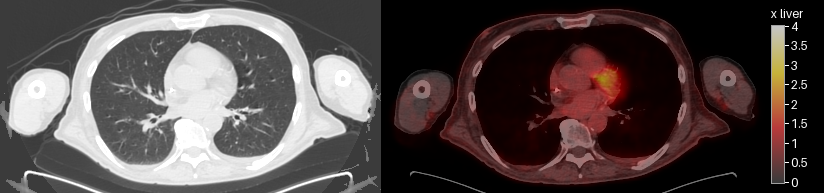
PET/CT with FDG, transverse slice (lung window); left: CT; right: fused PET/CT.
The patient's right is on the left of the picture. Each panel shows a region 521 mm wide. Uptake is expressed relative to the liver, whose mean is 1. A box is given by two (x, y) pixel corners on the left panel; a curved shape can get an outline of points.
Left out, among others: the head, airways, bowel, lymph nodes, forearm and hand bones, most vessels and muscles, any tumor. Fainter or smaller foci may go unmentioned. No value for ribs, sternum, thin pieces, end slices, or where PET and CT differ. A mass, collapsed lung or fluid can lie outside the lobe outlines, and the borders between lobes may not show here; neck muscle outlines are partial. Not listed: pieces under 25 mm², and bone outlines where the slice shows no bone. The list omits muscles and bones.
Chest.
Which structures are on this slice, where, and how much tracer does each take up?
Outlined structures:
- Lower lobe of the left lung: (213, 96)-(295, 160); about 0.2 x liver
- Lower lobe of the right lung: (91, 100)-(180, 165); about 0.2 x liver
- Middle lobe of the right lung: (91, 50)-(166, 110); about 0.2 x liver
- Upper lobe of the left lung: (190, 26)-(294, 106); about 0.2 x liver
- Upper lobe of the right lung: (112, 29)-(193, 68); about 0.1 x liver
- Heart muscle: (218, 76)-(229, 87); up to 2.7 x liver
- Left atrium: (175, 90)-(217, 114); about 1.0 x liver
- Right atrium: (163, 67)-(172, 89); about 0.8 x liver
- Right ventricle: (188, 47)-(219, 73); about 0.9 x liver
- Aorta: (173, 65)-(200, 88) and (203, 114)-(222, 131); about 0.9 x liver